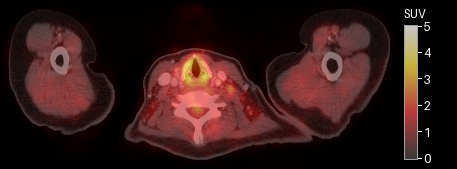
[18F]FDG PET/CT, axial slice; PET fused with CT.
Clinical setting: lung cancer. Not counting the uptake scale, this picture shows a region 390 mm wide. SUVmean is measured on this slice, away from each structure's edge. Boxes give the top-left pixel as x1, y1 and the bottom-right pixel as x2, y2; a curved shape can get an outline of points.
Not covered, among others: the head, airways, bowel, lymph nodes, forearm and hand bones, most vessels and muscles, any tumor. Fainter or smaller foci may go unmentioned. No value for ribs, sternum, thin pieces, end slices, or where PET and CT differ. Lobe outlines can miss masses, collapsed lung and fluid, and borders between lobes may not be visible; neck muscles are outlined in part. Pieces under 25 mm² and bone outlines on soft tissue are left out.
Middle of the neck.
The right thyroid lobe is at x1=174 y1=69 x2=178 y2=77. Left deep back muscles (part), x1=205 y1=119 x2=230 y2=137, SUVmean about 1.5. The right deep back muscles (part) are at x1=166 y1=119 x2=188 y2=135, SUVmean about 1.0. The left humerus is at x1=322 y1=52 x2=341 y2=81, SUVmean about 0.4. Right humerus, x1=51 y1=47 x2=68 y2=74, SUVmean about 0.4. Cervical vertebra at outline 197,90 209,96 219,95 211,101 225,104 216,107 219,115 202,124 202,143 195,143 192,122 175,115 177,107 172,105 172,102 179,104 182,101 177,95.